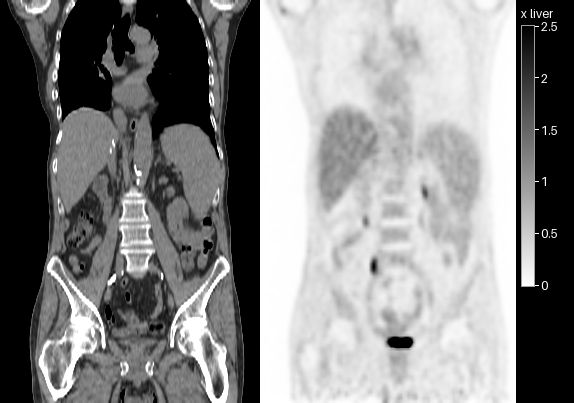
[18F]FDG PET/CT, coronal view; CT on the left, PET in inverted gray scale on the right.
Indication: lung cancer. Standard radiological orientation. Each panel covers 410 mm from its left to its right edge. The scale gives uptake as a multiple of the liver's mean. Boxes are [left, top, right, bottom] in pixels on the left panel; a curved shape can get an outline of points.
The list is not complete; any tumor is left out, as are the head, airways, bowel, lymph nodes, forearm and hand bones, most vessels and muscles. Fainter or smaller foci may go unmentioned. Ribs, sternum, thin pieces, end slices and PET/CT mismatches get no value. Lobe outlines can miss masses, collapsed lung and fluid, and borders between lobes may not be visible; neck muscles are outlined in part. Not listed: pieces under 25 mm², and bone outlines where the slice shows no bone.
The plane lies in the middle of the trunk.
| Structure | Location | Uptake |
|---|---|---|
| left adrenal gland | [154, 159, 160, 165] | - |
| right adrenal gland | [113, 153, 114, 158] | - |
| urinary bladder | [120, 337, 156, 346] | peak above 2.5 times the liver's mean, the top of the scale |
| left kidney | [167, 187, 173, 196] | - |
| liver | [58, 109, 117, 211] | here 1.0 times the whole liver's mean |
| left lower lobe | [151, 84, 216, 146] | mean uptake 0.2 times the liver's |
| right lower lobe | [59, 62, 110, 118] | mean uptake 0.2 times the liver's |
| left upper lobe | [137, 0, 207, 93] | mean uptake 0.2 times the liver's |
| right upper lobe | [59, 0, 120, 74] | mean uptake 0.2 times the liver's |
| spleen | [162, 125, 218, 218] | mean uptake 0.8 times the liver's |
| left atrium | [113, 75, 145, 108] | mean uptake 0.8 times the liver's |
| aorta | [133, 116, 150, 180] and [130, 28, 150, 43] | mean uptake 0.7 times the liver's |
| left iliac artery | [161, 272, 164, 277] | - |
| right iliac artery | [108, 275, 115, 286] | - |
| left iliac vein | [148, 262, 158, 274] and [167, 294, 173, 308] | - |
| right iliac vein | [116, 256, 123, 274] and [105, 287, 110, 302] | - |
| inferior vena cava | [113, 109, 126, 133] and [108, 153, 116, 180] | - |
| pulmonary artery | [138, 47, 154, 61] and [110, 66, 124, 77] | mean uptake 0.7 times the liver's |
| left gluteus medius | [219, 275, 232, 336] | mean uptake 0.3 times the liver's |
| right gluteus medius | [38, 275, 55, 343] | mean uptake 0.3 times the liver's |
| left gluteus minimus | [208, 284, 221, 336] | mean uptake 0.3 times the liver's |
| right gluteus minimus | [50, 281, 69, 340] | mean uptake 0.3 times the liver's |
| left iliopsoas | outline 150,206 153,206 157,212 166,240 169,241 177,256 182,280 189,281 190,278 202,278 211,269 205,283 199,287 196,293 189,296 182,305 177,305 167,283 165,272 160,265 152,233 153,219 149,211 | mean uptake 0.2 times the liver's |
| right iliopsoas | outline 110,219 115,222 115,246 97,305 93,305 86,296 83,296 78,287 72,283 68,275 76,278 77,281 83,281 84,278 89,277 95,253 104,240 | mean uptake 0.3 times the liver's |
| left ilium and acetabulum | outline 217,259 226,259 229,268 226,274 216,281 207,297 204,309 206,324 204,327 192,324 183,333 175,333 173,346 170,346 170,328 176,318 178,309 190,297 193,297 211,277 | mean uptake 0.4 times the liver's |
| left pubic bone | [145, 362, 153, 377] | - |
| right ilium and acetabulum | outline 52,256 57,256 60,259 60,265 68,280 77,287 79,293 86,300 89,300 95,306 104,331 104,346 102,346 101,337 97,333 91,333 87,327 76,327 70,321 72,306 70,305 69,297 60,281 48,271 48,262 | mean uptake 0.5 times the liver's |
| right pubic bone | [121, 362, 128, 374] | - |
| left femur | [178, 325, 227, 402] | mean uptake 0.2 times the liver's |
| right femur | [39, 325, 96, 399] | mean uptake 0.3 times the liver's |
| left humerus | [210, 0, 237, 8] | mean uptake 0.1 times the liver's |
| right humerus | [20, 0, 50, 15] | mean uptake 0.1 times the liver's |
| vertebrae (parts of five levels) | [123, 0, 134, 2] and [127, 187, 139, 196] and [120, 200, 147, 221] and [120, 225, 151, 246] and [121, 250, 153, 271] | mean uptake 0.7 times the liver's |
| right ribs | [67, 0, 74, 11] and [56, 31, 60, 40] and [56, 53, 59, 65] and [53, 72, 56, 80] and [53, 91, 56, 99] and [57, 106, 60, 118] and [56, 131, 60, 143] and [53, 159, 56, 171] and [58, 200, 63, 211] | - |
| left ribs | [199, 19, 203, 27] and [206, 41, 209, 49] and [208, 59, 212, 65] and [208, 75, 213, 86] and [209, 94, 213, 108] and [211, 116, 216, 130] and [217, 147, 221, 158] and [214, 191, 218, 202] | - |
Further areas of uptake in the abdomen or pelvis: [112, 262, 115, 271]; peak above 2.5 times the liver's mean, the top of the scale.